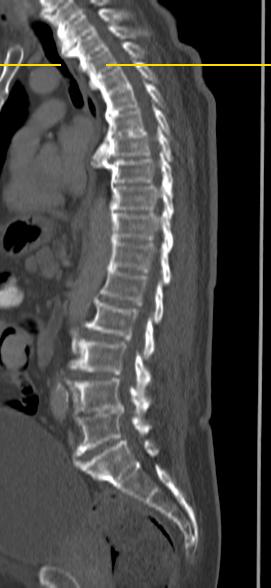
The yellow line on this side view shows where the following axial slice lies.
The slice is at T4.
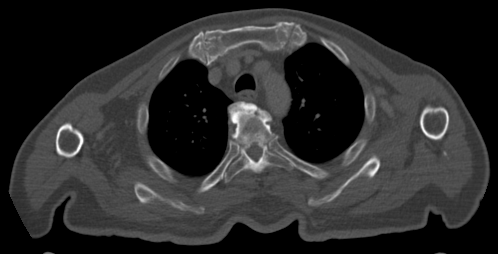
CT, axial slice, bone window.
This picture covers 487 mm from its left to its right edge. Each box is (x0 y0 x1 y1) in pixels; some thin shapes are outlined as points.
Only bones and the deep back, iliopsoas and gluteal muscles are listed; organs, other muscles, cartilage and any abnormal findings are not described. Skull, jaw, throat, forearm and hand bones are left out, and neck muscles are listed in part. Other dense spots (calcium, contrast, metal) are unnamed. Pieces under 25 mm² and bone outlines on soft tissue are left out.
Part of T3: (234 102 256 107). T4 vertebra: (229 107 273 144). Part of T5: outline 260,144 287,161 293,167 290,171 274,164 266,164 261,171 246,167 225,181 229,165 240,157 245,145 248,145 245,154 252,161 259,161 263,154. Left 1st rib: (299 32 305 44). The left 2nd rib is at (322 39 348 64). Left 3rd rib at (365 96 375 121). Left 4th rib: (342 141 364 164). Left 5th rib: outline 274,140 298,159 327,174 324,177 315,177 294,166 274,151 271,146. Right 2nd rib at (158 58 178 80). The right 3rd rib is at (138 105 148 134). The right 4th rib is at (149 158 176 181). Right 5th rib: outline 230,142 238,147 236,156 222,177 210,188 202,191 200,189 203,181 227,155. Sternum at (213 23 278 51). Left humerus at (419 106 448 140). Right humerus: (55 123 83 157). The left scapula is at outline 372,154 379,158 379,166 371,178 359,176 332,200 316,205 310,203 311,199 321,199 338,189. Right scapula at outline 138,181 164,198 176,199 194,208 200,206 202,210 196,213 181,210 158,199 142,203 135,192. The left deep back muscles are at (265 168 294 191). Right deep back muscles at (226 172 256 195).